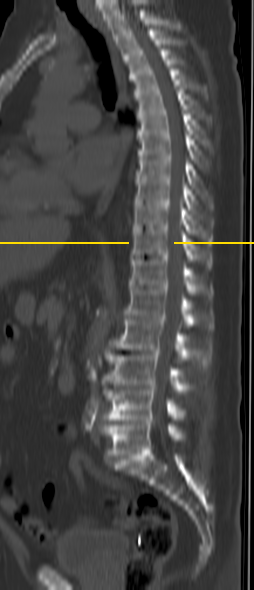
The yellow line on this side view shows where the following axial slice lies.
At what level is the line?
Level: T11.
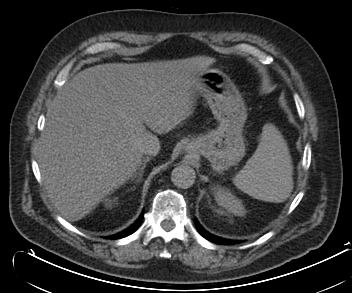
Axial CT, soft-tissue window.
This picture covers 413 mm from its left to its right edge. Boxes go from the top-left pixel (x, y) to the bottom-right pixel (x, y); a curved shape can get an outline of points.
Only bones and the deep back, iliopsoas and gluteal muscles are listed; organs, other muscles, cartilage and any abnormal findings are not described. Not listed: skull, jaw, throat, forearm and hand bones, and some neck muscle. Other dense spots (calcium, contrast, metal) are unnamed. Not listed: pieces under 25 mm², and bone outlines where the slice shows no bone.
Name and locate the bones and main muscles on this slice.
[{"structure": "part of T10", "location": "(160, 251) to (169, 257)"}, {"structure": "T11 vertebra", "location": "(143, 190) to (187, 244)"}, {"structure": "left 7th rib", "location": "(295, 95) to (303, 117)"}, {"structure": "left 8th rib", "location": "(303, 145) to (310, 168)"}, {"structure": "left 9th rib", "location": "(289, 193) to (302, 212)"}, {"structure": "left 10th rib", "location": "(240, 232) to (272, 248)"}, {"structure": "left 11th rib", "location": "outline (187, 221) (190, 222) (190, 225) (196, 233) (209, 243) (213, 244) (215, 246) (214, 248) (205, 247) (199, 243) (188, 232) (188, 228) (186, 227)"}, {"structure": "right 7th rib", "location": "(55, 80) to (62, 85)"}, {"structure": "right 8th rib", "location": "(38, 115) to (43, 129)"}, {"structure": "right 9th rib", "location": "(32, 161) to (39, 181)"}, {"structure": "right 10th rib", "location": "(57, 217) to (83, 235)"}, {"structure": "right 11th rib", "location": "outline (145, 218) (147, 218) (147, 223) (149, 225) (140, 236) (123, 244) (117, 243) (118, 240) (135, 233) (145, 223)"}, {"structure": "left deep back muscles", "location": "(170, 243) to (222, 267)"}, {"structure": "right deep back muscles", "location": "(100, 240) to (160, 261)"}]